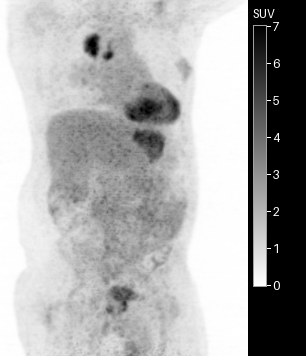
FDG PET maximum intensity projection (MIP), seen from 35° right of the front (right anterior oblique), shoulders to thighs, in inverted gray scale.
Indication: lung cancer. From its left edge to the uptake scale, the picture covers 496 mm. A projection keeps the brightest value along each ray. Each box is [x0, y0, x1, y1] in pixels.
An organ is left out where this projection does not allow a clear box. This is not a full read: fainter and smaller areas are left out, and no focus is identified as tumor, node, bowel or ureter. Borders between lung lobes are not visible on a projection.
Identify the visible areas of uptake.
| Structure | Location | Uptake |
|---|---|---|
| heart | [97, 68, 181, 129] | peak over SUV 7, where the scale ends |
| liver | [45, 109, 164, 198] | projected value about SUV 2.9 |
| left kidney | [114, 133, 153, 198] | peak SUV 4.2 in this picture |
| right kidney | [54, 146, 97, 209] | peak SUV 3.9 in this picture |
| urinary bladder | [103, 284, 143, 311] | peak SUV 5.8 in this picture |
Focal uptake in the chest, right of the midline, at [83, 32, 101, 59]: peak over SUV 7, where the scale ends. A focus of increased uptake lies in the chest, right of the midline, at [101, 41, 115, 62]; peak SUV 6.7 in this picture.
Further increased uptake at [105, 305, 113, 314] (peak SUV 4.7 in this picture) lies outside the named organs, though on this projection it may overlap them.